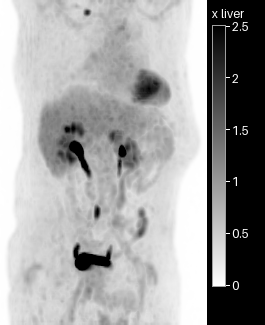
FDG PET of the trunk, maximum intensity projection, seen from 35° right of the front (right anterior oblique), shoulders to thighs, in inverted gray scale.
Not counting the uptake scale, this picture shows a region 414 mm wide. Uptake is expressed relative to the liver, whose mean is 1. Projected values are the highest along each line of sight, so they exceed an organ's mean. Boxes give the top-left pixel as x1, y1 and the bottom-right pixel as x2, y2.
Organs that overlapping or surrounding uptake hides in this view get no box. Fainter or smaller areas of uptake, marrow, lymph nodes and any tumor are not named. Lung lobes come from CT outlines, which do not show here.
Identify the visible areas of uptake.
Heart, x1=97 y1=62 x2=171 y2=110, peak above 2.5 times the liver's mean, the top of the scale. Right kidney, x1=48 y1=114 x2=90 y2=170, peak above 2.5 times the liver's mean, the top of the scale. The left kidney is at x1=99 y1=122 x2=143 y2=173, peak above 2.5 times the liver's mean, the top of the scale. Urinary bladder, x1=72 y1=244 x2=116 y2=278, peak above 2.5 times the liver's mean, the top of the scale.
Focal uptake in the right lung field, in or next to the right upper lobe, at x1=83 y1=9 x2=90 y2=15: peak uptake 2.1 times the liver's mean.
Further areas of uptake project over the abdomen or pelvis at x1=93 y1=207 x2=100 y2=218 and x1=105 y1=249 x2=111 y2=259; brightest of these: peak above 2.5 times the liver's mean, the top of the scale.